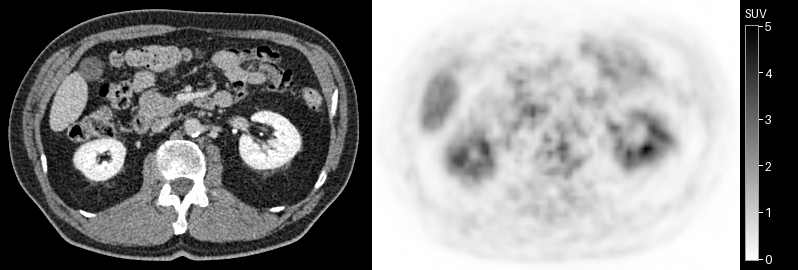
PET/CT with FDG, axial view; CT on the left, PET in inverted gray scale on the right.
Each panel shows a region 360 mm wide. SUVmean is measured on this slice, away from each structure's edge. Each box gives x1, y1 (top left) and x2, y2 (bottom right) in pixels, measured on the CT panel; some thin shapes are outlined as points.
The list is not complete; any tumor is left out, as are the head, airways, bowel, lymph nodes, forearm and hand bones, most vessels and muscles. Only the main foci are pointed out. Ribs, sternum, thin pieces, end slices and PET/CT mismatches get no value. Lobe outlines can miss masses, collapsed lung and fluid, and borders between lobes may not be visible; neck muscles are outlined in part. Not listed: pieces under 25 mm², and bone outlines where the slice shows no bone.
Abdomen.
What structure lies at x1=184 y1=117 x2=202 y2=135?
Aorta, SUVmean 1.7.
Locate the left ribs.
At x1=315 y1=171 x2=325 y2=186 and x1=271 y1=207 x2=283 y2=210.
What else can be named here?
Right deep back muscles: x1=90 y1=204 x2=173 y2=241; SUVmean 0.6
Left kidney: x1=238 y1=111 x2=300 y2=169; SUVmean 2.8
Gallbladder: x1=80 y1=57 x2=102 y2=80; SUVmean 1.0
Liver: x1=49 y1=71 x2=86 y2=130; SUVmean 2.2
Inferior vena cava: x1=152 y1=117 x2=169 y2=132
Vertebrae (parts of two levels): x1=157 y1=141 x2=208 y2=206 and x1=157 y1=184 x2=169 y2=204 and outline 189,193 196,196 197,203 190,203 185,208 183,218 186,227 183,232 175,232 174,224 180,211 174,204 166,204 167,197 170,194 177,196 180,205; SUVmean 1.9
Right kidney: x1=73 y1=137 x2=125 y2=180; SUVmean 2.8
Right psoas: x1=143 y1=157 x2=154 y2=189
Left psoas: x1=207 y1=145 x2=220 y2=183; SUVmean 0.9
Right ribs: x1=41 y1=156 x2=46 y2=170 and x1=80 y1=210 x2=94 y2=217
Left deep back muscles: x1=190 y1=199 x2=270 y2=240; SUVmean 0.6
Pancreas: x1=140 y1=90 x2=179 y2=116; SUVmean 2.0
Increased uptake in or close to the left kidney lies at x1=270 y1=146 x2=279 y2=153; peak above SUV 5, the top of the scale.